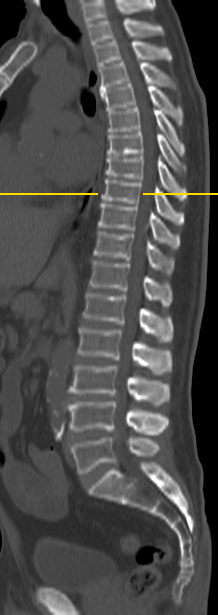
The yellow line on this side view shows where the following axial slice lies.
Level: T9.
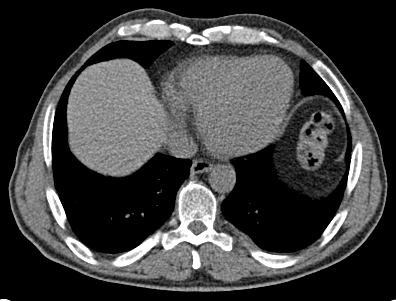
Axial CT, soft-tissue window.
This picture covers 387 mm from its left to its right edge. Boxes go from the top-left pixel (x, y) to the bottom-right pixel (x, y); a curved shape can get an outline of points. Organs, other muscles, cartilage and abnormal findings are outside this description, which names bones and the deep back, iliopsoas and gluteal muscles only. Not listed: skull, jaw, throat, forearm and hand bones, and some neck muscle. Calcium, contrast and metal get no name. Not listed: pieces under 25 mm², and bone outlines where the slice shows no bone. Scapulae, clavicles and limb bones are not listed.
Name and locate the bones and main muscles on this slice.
The part of T8 is at (193, 250) to (198, 267). T9 vertebra at (162, 185) to (230, 250). Left 6th rib: outline (318, 62) (337, 79) (346, 96) (349, 113) (344, 112) (338, 97) (325, 83) (322, 75) (314, 69). Left 7th rib at (347, 145) to (360, 193). The left 8th rib is at outline (341, 213) (346, 213) (340, 226) (334, 235) (321, 246) (324, 240) (322, 233) (325, 228). Left 9th rib at (251, 250) to (294, 267). The right 6th rib is at (44, 108) to (53, 166). Right 7th rib: (48, 191) to (66, 227). The right 8th rib is at (67, 239) to (97, 263). Right 9th rib at outline (160, 232) (164, 232) (160, 241) (134, 261) (127, 264) (114, 263) (119, 257). Sternum: (189, 37) to (201, 44). Left deep back muscles at (201, 245) to (252, 275). Right deep back muscles: (142, 245) to (190, 273).